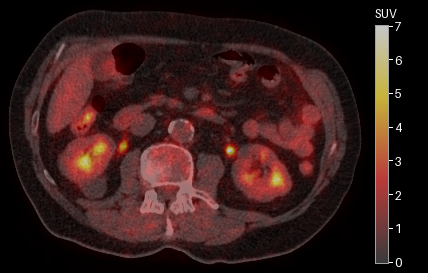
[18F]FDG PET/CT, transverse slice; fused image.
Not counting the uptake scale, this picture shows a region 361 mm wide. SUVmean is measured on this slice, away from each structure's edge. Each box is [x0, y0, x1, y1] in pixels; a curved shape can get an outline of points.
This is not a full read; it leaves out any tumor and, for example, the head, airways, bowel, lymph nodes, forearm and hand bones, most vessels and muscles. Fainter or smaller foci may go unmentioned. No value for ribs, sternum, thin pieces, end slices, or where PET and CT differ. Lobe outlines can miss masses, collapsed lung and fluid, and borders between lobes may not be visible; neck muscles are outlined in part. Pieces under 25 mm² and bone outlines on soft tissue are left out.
Abdomen.
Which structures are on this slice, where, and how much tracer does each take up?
[{"structure": "gallbladder", "location": "[90, 52, 109, 79]", "uptake": "mean SUV 1.2"}, {"structure": "left kidney", "location": "[232, 143, 291, 201]", "uptake": "mean SUV 2.5"}, {"structure": "right kidney", "location": "[58, 134, 115, 196]", "uptake": "mean SUV 2.2"}, {"structure": "liver", "location": "[47, 54, 92, 133] and [102, 42, 115, 48]", "uptake": "mean SUV 1.6"}, {"structure": "pancreas", "location": "[142, 95, 174, 107]"}, {"structure": "aorta", "location": "[168, 119, 194, 142]", "uptake": "mean SUV 1.1"}, {"structure": "IVC", "location": "[132, 114, 155, 136]", "uptake": "mean SUV 0.8"}, {"structure": "left paraspinal muscles", "location": "[178, 205, 240, 242]", "uptake": "mean SUV 0.9"}, {"structure": "right paraspinal muscles", "location": "[90, 202, 163, 239]", "uptake": "mean SUV 1.0"}, {"structure": "left psoas muscle", "location": "[198, 154, 221, 191]", "uptake": "mean SUV 0.8"}, {"structure": "right psoas muscle", "location": "[121, 151, 137, 191]", "uptake": "mean SUV 0.8"}, {"structure": "vertebrae (parts of two levels)", "location": "[141, 145, 217, 210] and [141, 189, 157, 211] and [152, 200, 163, 213] and [172, 200, 181, 213] and [167, 219, 172, 235]", "uptake": "mean SUV 1.6"}, {"structure": "right ribs", "location": "[31, 111, 38, 130] and [44, 169, 54, 182]"}]
Increased uptake in or close to the left kidney lies at [226, 146, 234, 154] and [272, 173, 281, 185]; brightest of these: peak above the display maximum of SUV 7. Increased uptake in or close to the right kidney lies at [78, 154, 90, 169], [93, 143, 104, 153] and [120, 142, 125, 149]; highest among them: SUV up to 6.1 here.